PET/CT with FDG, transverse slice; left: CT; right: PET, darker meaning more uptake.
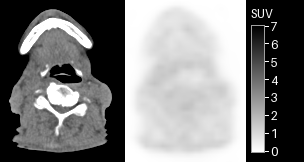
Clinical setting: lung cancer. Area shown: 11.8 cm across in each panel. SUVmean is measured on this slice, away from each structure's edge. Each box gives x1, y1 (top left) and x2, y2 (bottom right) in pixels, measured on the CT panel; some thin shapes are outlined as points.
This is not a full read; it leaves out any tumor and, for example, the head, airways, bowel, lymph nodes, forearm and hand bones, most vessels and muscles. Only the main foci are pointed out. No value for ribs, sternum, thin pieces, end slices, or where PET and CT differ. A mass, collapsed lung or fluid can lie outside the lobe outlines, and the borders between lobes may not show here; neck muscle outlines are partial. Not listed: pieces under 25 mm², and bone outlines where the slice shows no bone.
Level of the middle cervical spine.
The cervical vertebrae (parts of two levels) are at x1=48 y1=85 x2=78 y2=105 and x1=48 y1=89 x2=56 y2=104 and outline 40,95 59,114 65,114 84,103 84,114 74,111 69,113 62,118 58,133 55,133 55,128 59,125 59,117 48,108 35,107 35,102 and x1=71 y1=95 x2=78 y2=104.